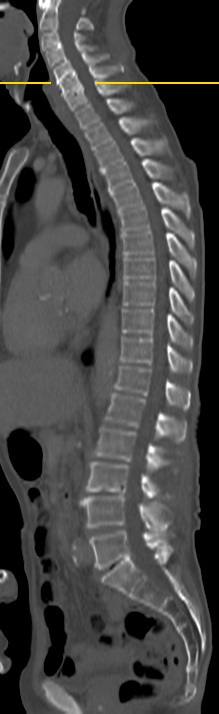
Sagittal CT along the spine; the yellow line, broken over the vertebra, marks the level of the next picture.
The line crosses the C6 vertebral body.
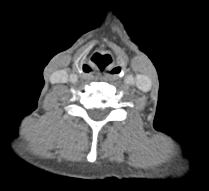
Axial CT, soft-tissue window.
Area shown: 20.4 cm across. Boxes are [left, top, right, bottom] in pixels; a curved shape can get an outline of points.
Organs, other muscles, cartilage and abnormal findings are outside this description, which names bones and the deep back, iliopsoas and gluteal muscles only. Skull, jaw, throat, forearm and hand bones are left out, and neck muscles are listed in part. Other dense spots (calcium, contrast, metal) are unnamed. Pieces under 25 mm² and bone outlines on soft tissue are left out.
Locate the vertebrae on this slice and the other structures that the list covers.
Part of C5: [92, 82, 109, 86]. C6 vertebra at [70, 85, 132, 107] and [106, 110, 125, 121]. Part of C7 at outline 69,105 82,108 93,122 105,120 95,134 95,158 92,161 87,156 92,150 93,128 83,116 67,112 66,107. Left deep back muscles (part): [101, 128, 123, 156]. Right deep back muscles (part): [58, 124, 86, 153].